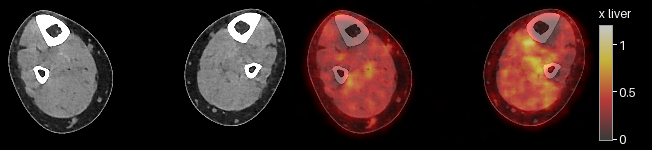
FDG PET/CT, transverse slice; CT on the left, PET fused with CT on the right.
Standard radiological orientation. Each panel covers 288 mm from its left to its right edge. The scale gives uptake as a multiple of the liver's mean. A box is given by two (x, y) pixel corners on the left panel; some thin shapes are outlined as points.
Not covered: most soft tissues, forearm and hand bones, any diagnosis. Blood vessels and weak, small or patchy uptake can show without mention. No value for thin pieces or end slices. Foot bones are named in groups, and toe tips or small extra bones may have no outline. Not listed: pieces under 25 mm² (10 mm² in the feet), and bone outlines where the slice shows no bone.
The slice passes through the lower legs.
Left fibula at (245, 62)-(261, 78). Right fibula: (33, 65)-(49, 83). The left tibia is at (228, 12)-(260, 43), mean uptake 0.1 times the liver's. Right tibia, (36, 13)-(69, 46), mean uptake 0.1 times the liver's.